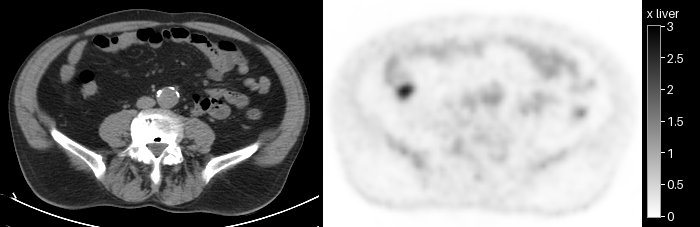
18F-FDG PET/CT, transverse slice; CT on the left, PET in inverted gray scale on the right.
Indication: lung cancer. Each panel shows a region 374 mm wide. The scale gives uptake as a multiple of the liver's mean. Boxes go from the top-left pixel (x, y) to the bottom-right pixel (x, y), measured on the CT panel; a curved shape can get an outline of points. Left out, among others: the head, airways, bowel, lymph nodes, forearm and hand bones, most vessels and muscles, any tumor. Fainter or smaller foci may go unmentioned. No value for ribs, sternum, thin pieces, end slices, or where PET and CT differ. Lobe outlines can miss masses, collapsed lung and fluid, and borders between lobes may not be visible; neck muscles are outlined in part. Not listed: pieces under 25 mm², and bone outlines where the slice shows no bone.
Level of the iliac crests.
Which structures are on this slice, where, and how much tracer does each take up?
| Structure | Location | Uptake |
|---|---|---|
| aorta | (156, 87) to (179, 107) | mean uptake 1.0 times the liver's |
| inferior vena cava | (136, 96) to (154, 107) | - |
| left deep back muscles | (161, 167) to (202, 203) | mean uptake 0.3 times the liver's |
| right deep back muscles | (105, 160) to (149, 199) | mean uptake 0.3 times the liver's |
| right gluteus medius | (65, 153) to (88, 173) | - |
| left psoas | (184, 118) to (212, 150) | mean uptake 0.3 times the liver's |
| right psoas | (101, 111) to (133, 146) | mean uptake 0.4 times the liver's |
| left ilium | outline (257, 143) (257, 148) (249, 156) (218, 170) (208, 180) (204, 178) (203, 172) (213, 159) | mean uptake 0.7 times the liver's |
| right ilium | outline (53, 129) (98, 155) (104, 166) (103, 174) (98, 178) (83, 159) (54, 139) (51, 133) | mean uptake 0.8 times the liver's |
| vertebrae (parts of two levels) | (120, 119) to (182, 167) and (139, 153) to (151, 162) and (164, 155) to (176, 164) and (152, 166) to (158, 182) | mean uptake 0.6 times the liver's |
Further areas of uptake in the abdomen or pelvis: (77, 87) to (87, 95); peak uptake 2.6 times the liver's mean.